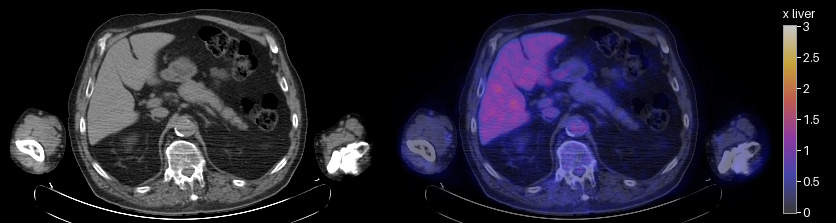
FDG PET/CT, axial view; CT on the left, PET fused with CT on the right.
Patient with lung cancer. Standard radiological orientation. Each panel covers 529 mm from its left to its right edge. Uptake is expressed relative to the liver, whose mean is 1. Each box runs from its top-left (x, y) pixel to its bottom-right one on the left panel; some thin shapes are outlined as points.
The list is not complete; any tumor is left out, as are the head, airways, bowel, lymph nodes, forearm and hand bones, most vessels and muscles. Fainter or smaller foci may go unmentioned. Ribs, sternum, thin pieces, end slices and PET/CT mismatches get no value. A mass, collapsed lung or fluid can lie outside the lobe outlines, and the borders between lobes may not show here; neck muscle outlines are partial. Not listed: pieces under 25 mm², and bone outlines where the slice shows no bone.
The slice passes through the abdomen.
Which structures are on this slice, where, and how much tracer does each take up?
The left adrenal gland is at (200, 114) to (210, 126). The right adrenal gland is at (149, 115) to (158, 121). Liver (87, 33) to (174, 144): here 1.0 times the whole liver's mean. The pancreas is at outline (189, 80) (203, 83) (204, 87) (211, 90) (225, 107) (232, 108) (247, 127) (244, 129) (232, 124) (208, 103) (184, 99) (178, 89) (181, 84), mean uptake 0.6 times the liver's. The stomach is at (161, 57) to (197, 81), mean uptake 0.6 times the liver's. Aorta (175, 118) to (194, 135): mean uptake 0.8 times the liver's. Inferior vena cava at (150, 107) to (168, 116). Portal and splenic vein at (147, 98) to (159, 106) and (204, 106) to (213, 114). Left deep back muscles (197, 177) to (240, 200): mean uptake 0.3 times the liver's. The right deep back muscles are at (140, 185) to (188, 204), mean uptake 0.4 times the liver's. The left humerus is at (328, 142) to (366, 172), mean uptake 0.2 times the liver's. The right humerus is at (16, 139) to (43, 161), mean uptake 0.1 times the liver's. Vertebra (166, 141) to (203, 188) and (191, 195) to (196, 199): mean uptake 0.6 times the liver's. The right ribs are at (86, 78) to (92, 96) and (80, 118) to (84, 132) and (93, 163) to (108, 178) and (164, 172) to (170, 181) and (136, 187) to (148, 191). The left ribs are at (280, 78) to (287, 90) and (293, 114) to (297, 127) and (272, 158) to (286, 172) and (233, 180) to (244, 185).